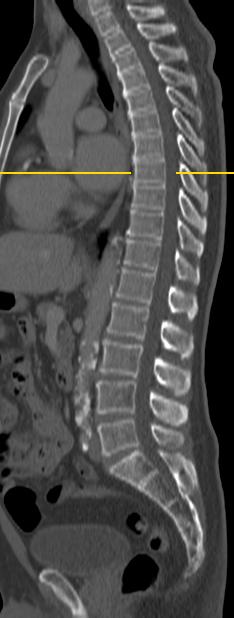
The yellow line on this side view shows where the following axial slice lies.
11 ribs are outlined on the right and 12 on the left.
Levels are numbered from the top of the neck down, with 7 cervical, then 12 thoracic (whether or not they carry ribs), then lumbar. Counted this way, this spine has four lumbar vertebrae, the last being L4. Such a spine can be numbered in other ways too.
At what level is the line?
The line runs through the body of T8.
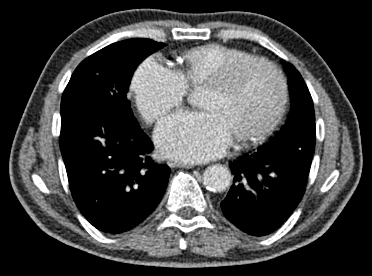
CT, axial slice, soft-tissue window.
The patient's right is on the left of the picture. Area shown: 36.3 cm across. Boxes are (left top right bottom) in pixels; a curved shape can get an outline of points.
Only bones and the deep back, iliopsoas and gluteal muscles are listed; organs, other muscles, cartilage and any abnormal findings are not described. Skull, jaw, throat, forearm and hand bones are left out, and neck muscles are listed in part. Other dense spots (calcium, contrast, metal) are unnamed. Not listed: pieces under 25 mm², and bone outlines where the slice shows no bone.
Part of T7: (181 239 184 247). The T8 vertebra is at (168 173 204 210) and (157 215 213 230). The left 4th rib is at (264 39 287 60). Left 5th rib: (307 82 317 103). Left 6th rib: (316 119 323 141). Left 7th rib: (310 156 318 183). Left 8th rib: (261 211 300 244). Right 4th rib at (87 38 110 55). Right 5th rib: (59 71 69 92). Right 6th rib at (53 113 59 135). Right 7th rib at (59 161 67 192). Right 8th rib at (79 218 113 241). The sternum is at (172 28 209 39). Left scapula at (322 171 337 191). Right scapula at (33 175 47 192). Left deep back muscles: (190 230 233 252). Right deep back muscles: (137 230 178 250).